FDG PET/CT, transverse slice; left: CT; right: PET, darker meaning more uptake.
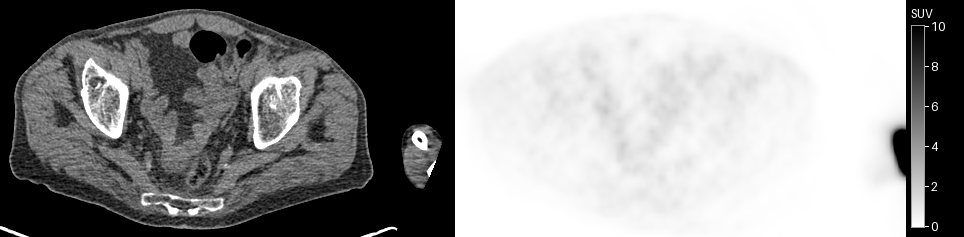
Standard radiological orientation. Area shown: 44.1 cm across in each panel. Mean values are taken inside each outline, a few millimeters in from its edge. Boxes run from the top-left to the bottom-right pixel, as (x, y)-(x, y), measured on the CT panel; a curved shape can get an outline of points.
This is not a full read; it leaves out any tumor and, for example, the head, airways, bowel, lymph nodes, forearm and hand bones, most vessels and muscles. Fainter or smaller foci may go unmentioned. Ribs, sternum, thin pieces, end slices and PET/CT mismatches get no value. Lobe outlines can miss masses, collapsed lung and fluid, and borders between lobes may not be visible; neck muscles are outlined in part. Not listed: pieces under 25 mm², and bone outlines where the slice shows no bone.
The slice passes through the pelvis.
[{"structure": "left external iliac or femoral artery", "location": "(253, 53)-(268, 66)"}, {"structure": "right external iliac or femoral artery", "location": "(125, 47)-(137, 63)"}, {"structure": "left external iliac or femoral vein", "location": "(239, 61)-(255, 89)"}, {"structure": "right external iliac vein", "location": "(132, 61)-(141, 88)"}, {"structure": "left gluteus maximus", "location": "(230, 149)-(351, 206)", "uptake": "SUVmean about 0.3"}, {"structure": "right gluteus maximus", "location": "outline (33, 132) (83, 147) (123, 175) (137, 190) (140, 203) (129, 205) (107, 189) (48, 165) (33, 149)", "uptake": "SUVmean about 0.3"}, {"structure": "left gluteus medius", "location": "(289, 99)-(352, 152)", "uptake": "SUVmean about 0.3"}, {"structure": "right gluteus medius", "location": "(24, 78)-(69, 138)", "uptake": "SUVmean about 0.5"}, {"structure": "left gluteus minimus", "location": "outline (324, 90) (332, 93) (331, 103) (305, 134) (284, 145) (282, 141) (302, 113)", "uptake": "SUVmean about 0.3"}, {"structure": "right gluteus minimus", "location": "outline (56, 70) (61, 70) (66, 76) (75, 100) (91, 119) (94, 129) (76, 122) (56, 98) (52, 86)", "uptake": "SUVmean about 0.6"}, {"structure": "left iliopsoas", "location": "(262, 53)-(318, 74)", "uptake": "SUVmean about 0.6"}, {"structure": "right iliopsoas", "location": "(70, 41)-(128, 78)", "uptake": "SUVmean about 0.6"}, {"structure": "left ilium and acetabulum", "location": "(250, 75)-(300, 148)", "uptake": "SUVmean about 0.7"}, {"structure": "right ilium", "location": "(81, 59)-(128, 137)", "uptake": "SUVmean about 0.9"}, {"structure": "sacrum", "location": "(142, 193)-(223, 214)", "uptake": "SUVmean about 0.6"}]
There is a focus of increased uptake at the level of the pelvis, 26 cm left of the midline (peak over SUV 10, where the scale ends), at (435, 126)-(450, 177).